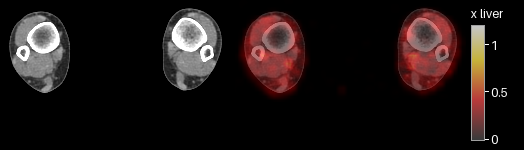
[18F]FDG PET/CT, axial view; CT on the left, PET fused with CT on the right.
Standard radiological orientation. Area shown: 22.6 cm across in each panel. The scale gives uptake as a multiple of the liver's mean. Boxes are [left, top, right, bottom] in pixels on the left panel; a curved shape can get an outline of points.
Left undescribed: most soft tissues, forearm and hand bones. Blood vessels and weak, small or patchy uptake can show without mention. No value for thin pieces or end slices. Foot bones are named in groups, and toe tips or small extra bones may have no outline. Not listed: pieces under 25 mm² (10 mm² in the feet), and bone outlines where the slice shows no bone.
The slice passes through the lower legs.
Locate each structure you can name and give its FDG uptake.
| Structure | Location | Uptake |
|---|---|---|
| left fibula | [200, 44, 213, 61] | - |
| right fibula | [17, 45, 29, 60] | - |
| left tibia | [172, 17, 207, 51] | mean uptake 0.1 times the liver's |
| right tibia | [27, 22, 59, 53] | mean uptake 0.1 times the liver's |